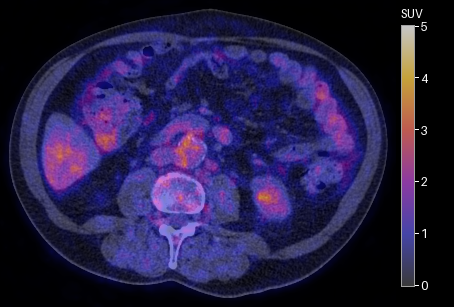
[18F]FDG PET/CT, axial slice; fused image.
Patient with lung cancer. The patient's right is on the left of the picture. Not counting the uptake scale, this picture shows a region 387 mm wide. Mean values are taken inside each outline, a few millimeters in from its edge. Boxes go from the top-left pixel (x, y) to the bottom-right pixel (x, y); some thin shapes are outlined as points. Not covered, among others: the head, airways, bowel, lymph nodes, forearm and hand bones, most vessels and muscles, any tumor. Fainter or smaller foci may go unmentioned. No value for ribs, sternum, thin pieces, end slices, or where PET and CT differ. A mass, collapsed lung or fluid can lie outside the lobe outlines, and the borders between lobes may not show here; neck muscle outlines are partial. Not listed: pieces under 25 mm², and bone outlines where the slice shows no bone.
Abdominal level.
| Structure | Location | Uptake |
|---|---|---|
| left kidney | (251, 176) to (290, 218) | SUVmean 2.0 |
| liver | (42, 113) to (99, 189) | SUVmean 1.8 |
| aorta | (174, 136) to (206, 167) | SUVmean 2.3 |
| inferior vena cava | (150, 147) to (173, 164) | SUVmean 1.4 |
| left deep back muscles | (182, 236) to (244, 280) | SUVmean 0.8 |
| right deep back muscles | (104, 231) to (167, 273) | SUVmean 0.9 |
| left psoas | (207, 176) to (238, 223) | SUVmean 0.9 |
| right psoas | (117, 168) to (152, 216) | SUVmean 0.8 |
| vertebra | (151, 173) to (204, 213) and outline (190, 224) (196, 224) (193, 233) (181, 241) (175, 267) (170, 267) (170, 242) (159, 232) (159, 228) (166, 225) (180, 230) | SUVmean 1.5 |